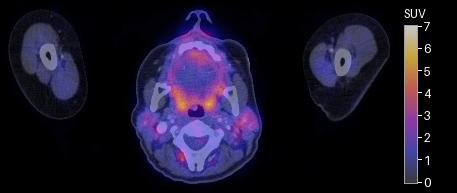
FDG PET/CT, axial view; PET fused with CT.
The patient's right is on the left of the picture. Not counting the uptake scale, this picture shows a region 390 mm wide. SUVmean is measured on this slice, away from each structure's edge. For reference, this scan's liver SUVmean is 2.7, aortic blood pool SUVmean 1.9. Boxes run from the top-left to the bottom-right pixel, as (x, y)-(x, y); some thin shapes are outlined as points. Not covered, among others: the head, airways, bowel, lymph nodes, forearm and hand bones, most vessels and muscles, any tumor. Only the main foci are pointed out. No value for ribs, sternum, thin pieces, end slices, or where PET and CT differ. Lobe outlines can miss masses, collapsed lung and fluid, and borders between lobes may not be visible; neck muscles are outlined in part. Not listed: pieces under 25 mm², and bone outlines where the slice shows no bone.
Level of the upper cervical spine.
Left humerus (335, 48)-(350, 75): SUVmean about 0.3. Right humerus (40, 43)-(56, 69): SUVmean about 0.4. Cervical vertebra, (184, 121)-(210, 136) and (170, 126)-(176, 136) and outline (217, 130) (223, 130) (223, 137) (204, 158) (203, 168) (197, 169) (197, 163) (194, 162) (193, 169) (190, 169) (184, 152) (174, 145) (174, 138) (179, 135) (191, 150) (199, 150) (211, 137) (217, 136), SUVmean about 1.7.
There is a focus of increased uptake at the level of the upper neck, left of the midline, in front of the spine (peak SUV 5.5 in this picture), at (203, 96)-(214, 109). There is a focus of increased uptake at the level of the upper neck, right of the midline, in front of the spine (peak SUV 5.1 in this picture), at (172, 88)-(188, 110).